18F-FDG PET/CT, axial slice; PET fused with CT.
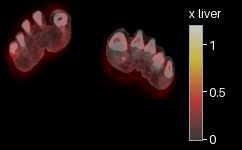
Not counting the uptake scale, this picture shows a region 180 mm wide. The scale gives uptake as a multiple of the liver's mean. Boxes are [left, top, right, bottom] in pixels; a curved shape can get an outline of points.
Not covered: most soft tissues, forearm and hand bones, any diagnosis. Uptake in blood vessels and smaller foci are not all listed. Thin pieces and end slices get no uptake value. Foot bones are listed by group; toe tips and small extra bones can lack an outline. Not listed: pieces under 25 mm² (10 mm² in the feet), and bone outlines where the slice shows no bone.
The slice passes through the ankles or feet.
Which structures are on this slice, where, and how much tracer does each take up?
Left metatarsal and toe bones at outline 138,32 141,33 144,46 153,40 154,53 161,53 163,58 160,67 154,65 152,57 143,49 135,51 132,42 and [109, 32, 126, 54] and [165, 62, 171, 76]. Right toe bones: [54, 13, 66, 28] and [18, 35, 24, 48] and [34, 12, 40, 23] and [23, 22, 29, 32] and [11, 44, 16, 52].